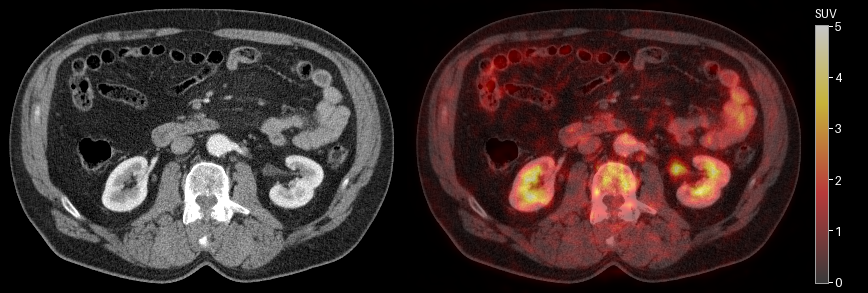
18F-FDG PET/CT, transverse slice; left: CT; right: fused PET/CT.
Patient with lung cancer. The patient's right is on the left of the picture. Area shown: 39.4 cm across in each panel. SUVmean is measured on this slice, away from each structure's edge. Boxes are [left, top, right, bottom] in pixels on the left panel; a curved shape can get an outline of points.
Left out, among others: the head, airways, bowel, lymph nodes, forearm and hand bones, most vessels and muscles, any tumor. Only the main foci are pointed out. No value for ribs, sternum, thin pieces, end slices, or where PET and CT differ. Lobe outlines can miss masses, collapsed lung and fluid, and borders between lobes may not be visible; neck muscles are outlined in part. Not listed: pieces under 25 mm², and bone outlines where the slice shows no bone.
Abdominal level.
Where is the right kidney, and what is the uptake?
At [101, 156, 148, 210]; SUVmean about 2.7.
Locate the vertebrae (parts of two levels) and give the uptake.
At [183, 162, 248, 223] and [192, 210, 199, 219] and [212, 211, 220, 219]; SUVmean about 2.6.
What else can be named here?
Aorta: [206, 134, 229, 155]; SUVmean about 1.7
Left deep back muscles: [214, 214, 279, 264]; SUVmean about 0.8
Inferior vena cava: [170, 136, 193, 153]; SUVmean about 1.1
Right deep back muscles: [127, 217, 200, 264]; SUVmean about 0.8
Left kidney: [269, 156, 323, 207]; SUVmean about 2.5
Right psoas: [157, 163, 179, 206]; SUVmean about 0.9
Right rib: [61, 194, 79, 215]
Left psoas: [234, 163, 257, 204]; SUVmean about 0.7
On PET there is increased uptake at [118, 171, 127, 182] and [119, 193, 127, 200], in or next to the right kidney (brightest of these: peak SUV 4.7 in this picture).